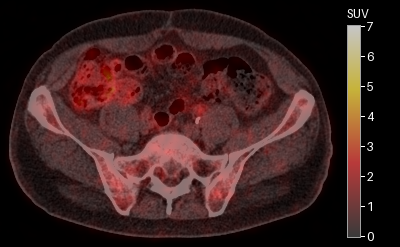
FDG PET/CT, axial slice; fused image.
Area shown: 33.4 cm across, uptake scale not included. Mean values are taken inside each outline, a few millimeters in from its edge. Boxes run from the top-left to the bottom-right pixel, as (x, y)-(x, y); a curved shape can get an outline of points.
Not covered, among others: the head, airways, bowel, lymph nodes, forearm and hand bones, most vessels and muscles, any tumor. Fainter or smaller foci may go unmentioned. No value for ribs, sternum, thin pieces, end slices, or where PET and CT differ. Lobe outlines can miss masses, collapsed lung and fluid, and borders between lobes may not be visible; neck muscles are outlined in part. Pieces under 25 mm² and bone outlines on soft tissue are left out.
Pelvis.
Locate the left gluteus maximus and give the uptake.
At (235, 185)-(285, 207); SUVmean 0.3.
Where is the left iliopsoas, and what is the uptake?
At (201, 100)-(289, 149); SUVmean 0.8.
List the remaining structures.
Right gluteus medius: (29, 123)-(100, 187); SUVmean 0.5
Left iliac artery: (195, 117)-(202, 124)
Right iliac artery: (141, 110)-(149, 119)
Left gluteus medius: (241, 120)-(315, 186); SUVmean 0.6
Right gluteus maximus: (56, 184)-(105, 210); SUVmean 0.3
Right iliac vein: (138, 120)-(149, 133)
Left iliac vein: (183, 123)-(200, 138)
Right deep back muscles: (135, 194)-(163, 218); SUVmean 0.7
Left ilium: outline (298, 90) (305, 90) (314, 99) (306, 121) (294, 132) (255, 150) (243, 163) (225, 209) (210, 216) (206, 207) (207, 185) (226, 169) (230, 153) (259, 142) (280, 126); SUVmean 1.3
Right iliopsoas: (56, 102)-(137, 150); SUVmean 0.8
Right ilium: outline (41, 85) (48, 87) (58, 118) (67, 130) (90, 147) (112, 153) (112, 166) (128, 179) (135, 191) (135, 203) (129, 208) (128, 215) (119, 213) (113, 206) (93, 157) (74, 139) (42, 126) (30, 112) (30, 96); SUVmean 1.4
Sacrum: (113, 133)-(228, 212); SUVmean 1.3
Left deep back muscles: (175, 194)-(202, 218); SUVmean 0.7